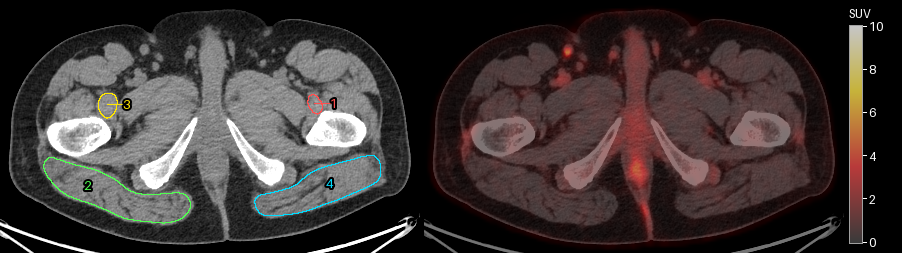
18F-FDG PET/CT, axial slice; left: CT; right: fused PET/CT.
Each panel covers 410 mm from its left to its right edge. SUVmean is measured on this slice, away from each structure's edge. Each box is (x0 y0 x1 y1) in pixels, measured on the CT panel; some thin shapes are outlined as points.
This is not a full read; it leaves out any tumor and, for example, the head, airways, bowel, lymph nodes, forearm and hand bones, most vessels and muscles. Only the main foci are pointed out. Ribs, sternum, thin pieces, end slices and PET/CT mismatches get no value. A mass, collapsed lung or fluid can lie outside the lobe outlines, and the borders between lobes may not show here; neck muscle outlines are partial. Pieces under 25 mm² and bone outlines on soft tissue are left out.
Pelvis.
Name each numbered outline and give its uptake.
1: left iliopsoas muscle
2: right gluteus maximus, mean SUV 0.5
3: right iliopsoas muscle, mean SUV 0.6
4: left gluteus maximus, mean SUV 0.6
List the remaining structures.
Left ischiopubic ramus and ischium: outline 226,118 256,151 282,162 284,168 277,182 269,185 252,170 237,146; mean SUV 1.0
Right ischiopubic ramus and ischium: outline 194,118 193,132 173,170 159,187 149,187 140,176 140,167 165,154; mean SUV 1.0
Left femur: (307 111 366 147); mean SUV 0.8
Right femur: (47 116 110 156); mean SUV 0.7
There is also increased uptake at (208 162 215 175) (SUV up to 4.6 here), outside the named organs.